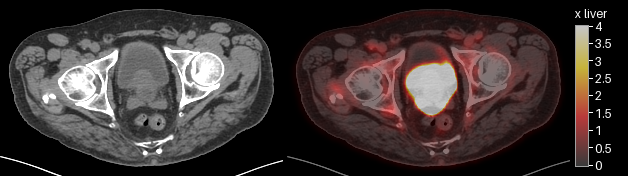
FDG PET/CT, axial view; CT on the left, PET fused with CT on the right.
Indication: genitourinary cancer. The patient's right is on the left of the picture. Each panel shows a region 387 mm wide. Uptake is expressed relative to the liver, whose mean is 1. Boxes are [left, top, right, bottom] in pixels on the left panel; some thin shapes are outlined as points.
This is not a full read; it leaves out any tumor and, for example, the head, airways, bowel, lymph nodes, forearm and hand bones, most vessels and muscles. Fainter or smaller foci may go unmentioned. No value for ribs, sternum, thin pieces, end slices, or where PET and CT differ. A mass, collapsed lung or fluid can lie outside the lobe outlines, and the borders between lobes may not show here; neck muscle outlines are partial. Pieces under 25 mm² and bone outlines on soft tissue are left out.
Pelvic level.
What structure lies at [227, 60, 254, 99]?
Left gluteus medius, mean uptake 0.3 times the liver's.
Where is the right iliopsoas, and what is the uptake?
At [61, 49, 79, 61]; mean uptake 0.3 times the liver's.
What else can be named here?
Left gluteus maximus: [168, 99, 251, 150]; mean uptake 0.2 times the liver's
Left iliopsoas: [195, 33, 222, 49]; mean uptake 0.3 times the liver's
Left femoral vein: [177, 35, 187, 45]
Right hip bone around the acetabulum: outline 116,49 118,50 117,59 107,72 106,83 106,97 112,116 76,104 77,100 86,98 95,89 95,74 86,65 109,55; mean uptake 0.7 times the liver's
Right gluteus maximus: [40, 112, 132, 156]; mean uptake 0.2 times the liver's
Right femoral vein: [89, 42, 99, 52]
Left femoral artery: [187, 31, 195, 38]
Right femoral artery: [82, 39, 89, 48]
Left gluteus minimus: [221, 53, 237, 91]; mean uptake 0.4 times the liver's
Right gluteus medius: [28, 79, 51, 109]; mean uptake 0.4 times the liver's
Sacrum: outline 170,135 173,137 167,139 160,145 160,152 157,152 156,150 158,148 154,146 146,147 144,149 146,154 143,154 144,147 135,144 162,140
Left ilium, acetabulum and superior pubic ramus: outline 164,47 173,50 197,51 194,60 192,63 191,59 187,66 188,76 191,76 191,69 192,75 197,79 217,82 218,87 202,98 179,107 182,95 181,80 174,62 167,57; mean uptake 0.5 times the liver's
Right gluteus minimus: [48, 93, 53, 98]
Urinary bladder: [117, 42, 168, 91]; peak over 4 x liver, where the scale ends
Left femur: [191, 52, 224, 85]; mean uptake 0.2 times the liver's
Right femur: [57, 65, 95, 101] and [43, 92, 54, 102]; mean uptake 0.2 times the liver's
Increased uptake in or close to the urinary bladder lies at [118, 61, 170, 115]; peak over 4 x liver, where the scale ends.